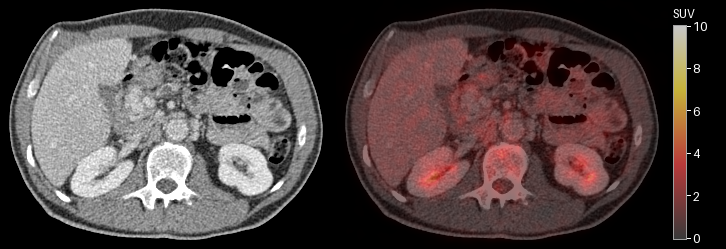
PET/CT with FDG, axial slice; left: CT; right: fused PET/CT.
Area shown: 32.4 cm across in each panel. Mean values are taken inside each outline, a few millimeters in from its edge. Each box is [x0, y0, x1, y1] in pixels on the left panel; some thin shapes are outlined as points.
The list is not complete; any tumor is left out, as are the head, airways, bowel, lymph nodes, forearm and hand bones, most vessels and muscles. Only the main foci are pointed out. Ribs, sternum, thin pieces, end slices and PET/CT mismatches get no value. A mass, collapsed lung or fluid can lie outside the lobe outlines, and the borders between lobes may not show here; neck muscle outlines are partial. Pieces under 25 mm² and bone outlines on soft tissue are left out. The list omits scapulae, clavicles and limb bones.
The slice passes through the abdomen.
Structures:
- Gallbladder: [100, 86, 117, 101]
- Left kidney: [218, 143, 271, 195]; SUVmean about 2.0, above the liver
- Right kidney: [71, 146, 133, 196]; SUVmean about 2.0, above the liver
- Liver: [31, 39, 131, 185]; SUVmean about 1.3
- Pancreas: [126, 94, 148, 116]
- Aorta: [165, 119, 188, 139]; SUVmean about 1.4, similar to the liver
- Inferior vena cava: [125, 120, 150, 139]; SUVmean about 1.4, similar to the liver
- Portal and splenic vein: [143, 97, 154, 107]
- Left deep back muscles: [169, 199, 244, 230]; SUVmean about 0.5
- Right deep back muscles: [83, 200, 161, 228]; SUVmean about 0.5
- Left psoas: [191, 159, 210, 187]; SUVmean about 0.6
- Right psoas: [128, 163, 142, 187]
- Vertebra: [124, 144, 194, 207]; SUVmean about 2.2
- Right ribs: [28, 85, 34, 94] and [28, 145, 33, 164] and [55, 191, 68, 201]
- Left ribs: [299, 125, 305, 144] and [272, 182, 282, 190]
Increased uptake in or close to the right kidney lies at [90, 172, 102, 181]; peak SUV 4.4 in this picture.